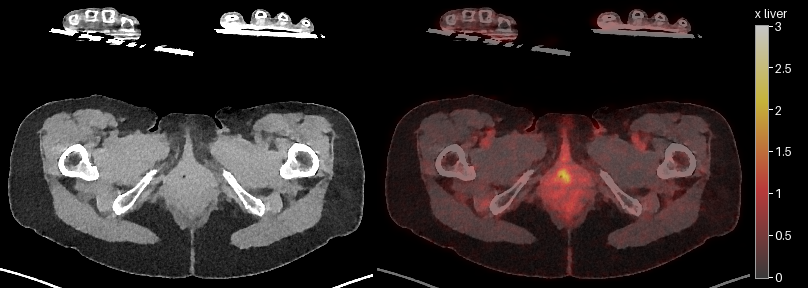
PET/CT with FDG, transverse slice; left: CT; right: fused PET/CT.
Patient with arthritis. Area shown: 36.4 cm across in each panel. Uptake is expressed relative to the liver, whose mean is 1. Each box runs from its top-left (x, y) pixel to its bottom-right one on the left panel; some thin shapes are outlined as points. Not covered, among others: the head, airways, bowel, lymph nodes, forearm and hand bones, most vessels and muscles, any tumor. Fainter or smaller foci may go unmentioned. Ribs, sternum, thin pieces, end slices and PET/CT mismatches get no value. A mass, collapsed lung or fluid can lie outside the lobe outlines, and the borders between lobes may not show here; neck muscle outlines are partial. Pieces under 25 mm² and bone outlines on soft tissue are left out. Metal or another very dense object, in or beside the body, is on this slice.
Pelvis.
Outlined structures:
- Left gluteus maximus: (235, 187) to (323, 248); mean uptake 0.2 times the liver's
- Right gluteus maximus: outline (56, 184) (101, 217) (143, 227) (154, 235) (154, 239) (151, 242) (105, 239) (68, 223) (59, 216) (53, 203) (52, 190); mean uptake 0.2 times the liver's
- Left inferior pubic (ischiopubic) ramus and ischium: outline (225, 172) (232, 175) (249, 195) (262, 203) (264, 208) (261, 214) (253, 213) (243, 205) (223, 176); mean uptake 0.2 times the liver's
- Right inferior pubic (ischiopubic) ramus and ischium: outline (147, 175) (149, 181) (135, 201) (126, 210) (117, 213) (114, 210) (117, 197) (132, 189); mean uptake 0.2 times the liver's
- Left femur: (282, 142) to (319, 178); mean uptake 0.3 times the liver's
- Right femur: (59, 142) to (98, 179); mean uptake 0.3 times the liver's